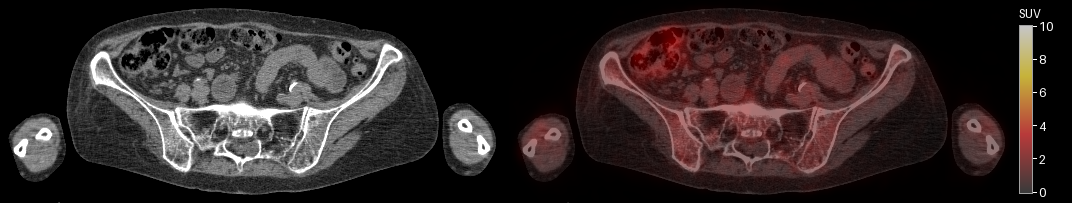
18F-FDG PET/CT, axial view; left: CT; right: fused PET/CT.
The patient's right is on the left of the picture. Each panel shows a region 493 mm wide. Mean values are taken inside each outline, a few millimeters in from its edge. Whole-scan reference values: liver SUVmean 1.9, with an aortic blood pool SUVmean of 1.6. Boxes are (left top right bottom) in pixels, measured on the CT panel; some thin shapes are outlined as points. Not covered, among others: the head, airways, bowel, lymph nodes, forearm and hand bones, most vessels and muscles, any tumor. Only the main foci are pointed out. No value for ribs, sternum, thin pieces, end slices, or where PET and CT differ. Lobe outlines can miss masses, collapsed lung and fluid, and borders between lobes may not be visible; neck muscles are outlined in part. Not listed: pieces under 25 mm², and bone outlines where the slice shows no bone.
Pelvis.
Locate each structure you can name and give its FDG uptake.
| Structure | Location | Uptake |
|---|---|---|
| left iliac artery | (289 81 300 91) | - |
| right iliac artery | (194 77 203 87) | - |
| left iliac vein | (284 92 302 105) | - |
| right iliac vein | (192 88 205 100) | - |
| left deep back muscles | (248 161 282 176) | SUVmean about 0.7 |
| right deep back muscles | (197 154 234 174) | SUVmean about 0.8 |
| left gluteus maximus | (323 131 360 165) | SUVmean about 0.6 |
| right gluteus maximus | (146 140 157 154) | - |
| left gluteus medius | outline 392,72 402,75 402,87 397,96 344,136 328,143 329,132 337,118 374,94 | SUVmean about 0.7 |
| right gluteus medius | outline 101,88 114,89 131,98 156,124 159,142 154,142 136,120 104,96 | SUVmean about 0.7 |
| left iliopsoas | outline 366,78 368,80 364,87 331,107 320,107 303,99 297,90 298,84 307,84 315,97 331,100 344,95 | - |
| right psoas | (175 84 193 100) | - |
| right iliacus | (146 97 174 107) | - |
| left ilium | outline 385,43 400,52 400,59 388,64 368,93 333,118 316,164 300,173 292,171 288,163 303,137 306,109 336,108 364,88 377,67 | SUVmean about 1.5 |
| right ilium | outline 100,51 108,54 117,76 144,100 167,111 174,112 177,108 174,114 177,127 193,144 187,171 178,170 164,159 157,121 134,97 105,83 95,82 91,61 | SUVmean about 1.6 |
| sacrum | (177 103 305 171) | SUVmean about 1.2 |